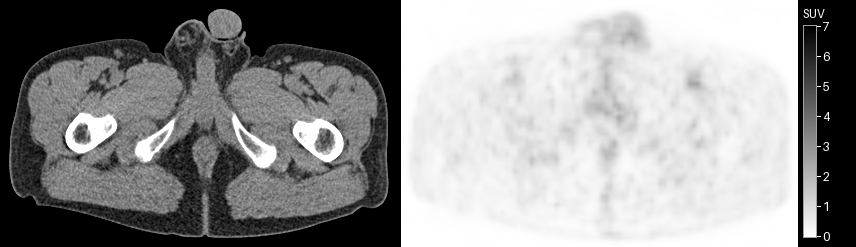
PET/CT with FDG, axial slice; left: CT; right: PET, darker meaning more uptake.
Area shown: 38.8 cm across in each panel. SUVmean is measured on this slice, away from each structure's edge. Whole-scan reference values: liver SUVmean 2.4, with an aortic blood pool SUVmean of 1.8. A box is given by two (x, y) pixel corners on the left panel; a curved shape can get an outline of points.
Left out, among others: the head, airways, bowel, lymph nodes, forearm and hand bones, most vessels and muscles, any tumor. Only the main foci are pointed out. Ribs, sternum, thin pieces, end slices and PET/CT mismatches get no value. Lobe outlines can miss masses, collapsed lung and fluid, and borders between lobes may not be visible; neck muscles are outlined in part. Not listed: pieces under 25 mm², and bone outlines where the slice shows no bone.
Pelvis.
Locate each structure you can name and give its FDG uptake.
Structures:
- Left gluteus maximus: (229, 169)-(362, 217); SUVmean about 0.5
- Right gluteus maximus: (49, 163)-(180, 210); SUVmean about 0.4
- Left inferior pubic (ischiopubic) ramus and ischium: outline (232, 112) (249, 134) (266, 145) (274, 146) (276, 157) (268, 167) (255, 164) (244, 150) (230, 119); SUVmean about 0.9
- Right inferior pubic (ischiopubic) ramus and ischium: (135, 120)-(174, 160); SUVmean about 0.8
- Left femur: (293, 119)-(343, 162); SUVmean about 0.5
- Right femur: (66, 113)-(115, 153); SUVmean about 0.6